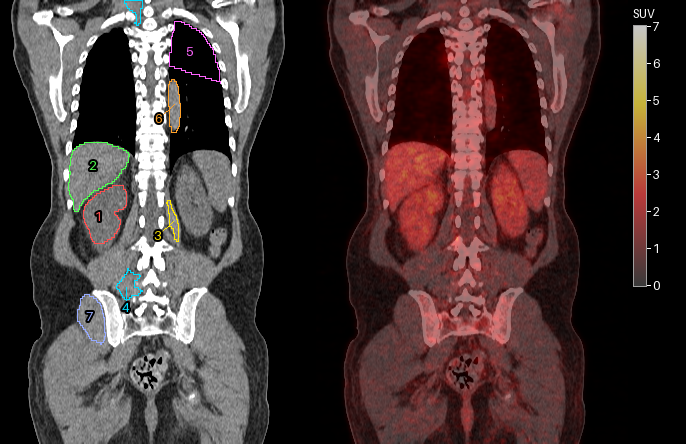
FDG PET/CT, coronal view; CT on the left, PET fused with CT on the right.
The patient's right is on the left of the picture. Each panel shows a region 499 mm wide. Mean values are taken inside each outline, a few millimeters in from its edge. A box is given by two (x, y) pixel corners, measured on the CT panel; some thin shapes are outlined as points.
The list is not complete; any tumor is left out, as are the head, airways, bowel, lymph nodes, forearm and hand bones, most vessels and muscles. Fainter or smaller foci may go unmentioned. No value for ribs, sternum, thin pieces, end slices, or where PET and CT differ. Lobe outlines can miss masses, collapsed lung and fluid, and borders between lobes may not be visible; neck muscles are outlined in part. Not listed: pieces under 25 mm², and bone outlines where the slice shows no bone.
The plane lies in the back part of the trunk.
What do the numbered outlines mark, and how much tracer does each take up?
1: right kidney, mean SUV 2.4, similar to the liver
2: liver, mean SUV 2.5
3: left psoas muscle
4: right paraspinal muscles, mean SUV 0.9
5: upper lobe of the left lung, mean SUV 0.6, well below the liver
6: aorta
7: right gluteus medius, mean SUV 0.7
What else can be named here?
Left kidney: (175, 167)-(212, 235); mean SUV 2.4, similar to the liver
Lower lobe of the left lung: (169, 67)-(231, 168); mean SUV 0.7, well below the liver
Lower lobe of the right lung: (72, 69)-(135, 154); mean SUV 0.7, well below the liver
Upper lobe of the right lung: (82, 28)-(130, 80); mean SUV 0.7, well below the liver
Spleen: (192, 150)-(231, 211); mean SUV 1.9, below the liver
Left paraspinal muscles: (162, 268)-(184, 293) and (153, 0)-(167, 14); mean SUV 1.1
Left gluteus maximus: (181, 333)-(246, 443); mean SUV 0.7
Right gluteus maximus: (46, 326)-(126, 443); mean SUV 0.6
Left gluteus medius: (196, 296)-(225, 346) and (214, 343)-(219, 347); mean SUV 0.7
Right psoas muscle: (124, 202)-(135, 243)
Left iliac bone: (177, 287)-(206, 342); mean SUV 1.5
Left ischium: (188, 393)-(193, 398)
Right iliac bone: (92, 290)-(121, 346); mean SUV 1.5
Sacrum: (121, 303)-(177, 342); mean SUV 1.6
Left clavicle: (212, 0)-(235, 6); mean SUV 1.1
Right clavicle: (58, 7)-(71, 16)
Left scapula: outline (233, 15) (238, 28) (237, 48) (240, 54) (245, 54) (246, 56) (249, 77) (248, 98) (242, 111) (235, 110) (239, 91) (235, 45) (230, 34) (218, 21) (218, 17) (227, 21) and (236, 0)-(254, 5); mean SUV 1.0
Right scapula: outline (42, 9) (47, 11) (50, 9) (50, 25) (55, 30) (58, 30) (63, 36) (72, 36) (61, 51) (60, 93) (62, 108) (65, 112) (62, 121) (55, 115) (49, 95) (49, 79) (50, 77) (56, 77) (60, 68) (60, 49) (51, 26) (34, 20) (34, 13); mean SUV 1.0
Vertebrae (parts of 18 levels): (144, 0)-(150, 3) and (143, 6)-(153, 16) and (162, 7)-(170, 18) and (127, 11)-(134, 21) and (143, 19)-(156, 29) and (131, 26)-(166, 42) and (136, 43)-(148, 55) and (153, 43)-(165, 53) and (155, 52)-(160, 65) and (139, 54)-(145, 65) and (141, 69)-(144, 78) and (155, 69)-(158, 78) and (141, 86)-(145, 96) and (155, 86)-(160, 98) and (140, 101)-(162, 115) and (139, 118)-(163, 132) and (140, 135)-(163, 149) and (139, 152)-(164, 168) and (138, 170)-(164, 188) and (139, 191)-(146, 205) and (157, 191)-(163, 207) and (140, 215)-(143, 226) and (158, 215)-(163, 228) and (132, 236)-(149, 267) and (153, 238)-(170, 267) and (136, 259)-(140, 269) and (160, 259)-(164, 269) and (141, 270)-(159, 286) and (163, 283)-(166, 286) and (139, 289)-(165, 304); mean SUV 1.6
Right ribs: outline (120, 13) (123, 13) (125, 15) (123, 17) (123, 20) (112, 21) (111, 23) (108, 23) (105, 27) (101, 27) (103, 22) (107, 19) (109, 19) (110, 17) (114, 17) (115, 15) (119, 15) and (124, 28)-(130, 33) and (86, 36)-(95, 46) and (129, 39)-(134, 46) and (79, 52)-(86, 63) and (132, 52)-(137, 61) and (133, 66)-(139, 78) and (76, 69)-(81, 78) and (135, 81)-(140, 95) and (72, 84)-(78, 95) and (136, 97)-(140, 108) and (71, 101)-(76, 111) and (136, 112)-(140, 123) and (70, 120)-(75, 132) and (136, 131)-(139, 140) and (65, 142)-(70, 154) and (63, 169)-(67, 179) and (68, 200)-(71, 209)
Left ribs: (173, 9)-(198, 21) and (167, 24)-(173, 31) and (202, 30)-(212, 38) and (165, 39)-(170, 46) and (213, 43)-(219, 53) and (163, 54)-(168, 63) and (218, 62)-(224, 72) and (160, 66)-(165, 78) and (221, 79)-(227, 89) and (160, 79)-(165, 91) and (224, 97)-(229, 108) and (161, 97)-(165, 106) and (161, 112)-(165, 123) and (225, 116)-(231, 128) and (163, 133)-(166, 141) and (230, 139)-(234, 149) and (232, 163)-(235, 175) and (229, 197)-(234, 205)